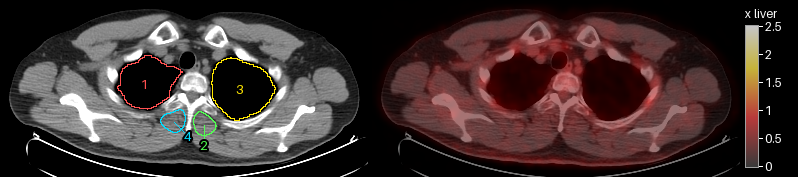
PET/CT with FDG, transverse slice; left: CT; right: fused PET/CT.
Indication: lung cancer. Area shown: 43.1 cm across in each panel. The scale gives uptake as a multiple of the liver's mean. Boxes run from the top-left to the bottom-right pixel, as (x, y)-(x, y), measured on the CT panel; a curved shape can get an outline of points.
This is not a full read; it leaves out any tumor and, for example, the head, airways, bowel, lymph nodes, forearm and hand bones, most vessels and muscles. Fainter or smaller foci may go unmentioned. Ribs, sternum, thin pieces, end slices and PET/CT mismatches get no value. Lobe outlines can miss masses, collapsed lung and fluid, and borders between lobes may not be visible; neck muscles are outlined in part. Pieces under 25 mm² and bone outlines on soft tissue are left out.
The slice passes through the thoracic inlet.
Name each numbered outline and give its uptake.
1: right upper lobe, mean uptake 0.3 times the liver's
2: left deep back muscles, mean uptake 0.4 times the liver's
3: left upper lobe, mean uptake 0.2 times the liver's
4: right deep back muscles, mean uptake 0.4 times the liver's
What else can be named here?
Left clavicle: (206, 27)-(229, 47); mean uptake 0.3 times the liver's
Right clavicle: (148, 22)-(176, 43); mean uptake 0.3 times the liver's
Left scapula: outline (301, 105) (314, 109) (312, 112) (303, 113) (296, 120) (284, 138) (286, 149) (279, 150) (281, 142) (279, 134) (275, 131) (260, 131) (287, 124)
Right scapula: outline (70, 92) (80, 96) (90, 109) (116, 119) (97, 118) (92, 121) (97, 140) (90, 139) (90, 131) (80, 119) (77, 109) (60, 102) (60, 98); mean uptake 0.4 times the liver's
Vertebrae (parts of two levels): (181, 73)-(206, 91) and (166, 94)-(187, 112) and (195, 97)-(215, 115) and (185, 103)-(198, 131); mean uptake 0.6 times the liver's
Right ribs: (125, 51)-(140, 61) and (108, 68)-(117, 82) and (108, 89)-(118, 102) and (165, 93)-(177, 106)
Left ribs: (236, 49)-(255, 62) and (269, 68)-(280, 79) and (276, 87)-(284, 99) and (206, 93)-(212, 104) and outline (268, 110) (270, 110) (269, 112) (260, 120) (248, 126) (238, 128) (224, 123) (226, 121) (240, 122) (252, 119)